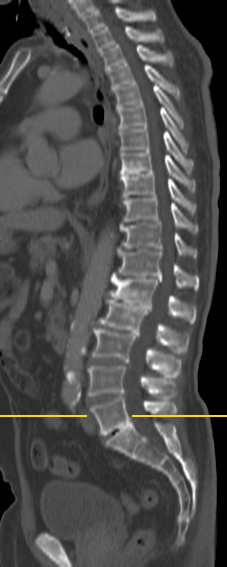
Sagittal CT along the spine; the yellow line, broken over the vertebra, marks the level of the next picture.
Level: L5.
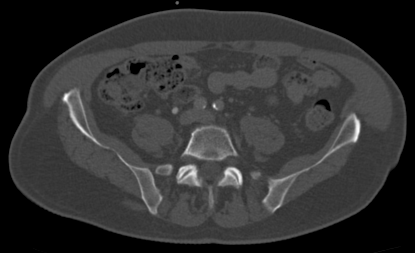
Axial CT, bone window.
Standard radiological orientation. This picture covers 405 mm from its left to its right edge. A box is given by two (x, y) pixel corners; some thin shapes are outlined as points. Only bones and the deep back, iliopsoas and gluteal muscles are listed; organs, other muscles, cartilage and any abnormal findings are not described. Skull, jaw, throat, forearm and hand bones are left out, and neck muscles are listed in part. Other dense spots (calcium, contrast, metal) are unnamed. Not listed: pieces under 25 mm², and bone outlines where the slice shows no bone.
The L5 vertebra is at (183, 126)-(236, 160) and (218, 171)-(237, 187) and (180, 171)-(200, 185) and (209, 188)-(213, 205). The left iliac bone is at outline (349, 112) (354, 112) (361, 124) (357, 139) (338, 148) (313, 170) (297, 177) (285, 192) (279, 207) (271, 213) (261, 202) (268, 194) (268, 181) (301, 171) (319, 160) (331, 147). Right iliac bone: outline (72, 88) (79, 89) (91, 131) (129, 163) (151, 172) (154, 185) (162, 195) (156, 214) (149, 211) (141, 197) (140, 186) (131, 169) (113, 151) (100, 147) (75, 125) (68, 104) (61, 99) (64, 92). Sacrum at (155, 164)-(173, 174) and (251, 172)-(257, 177) and (178, 168)-(185, 173). Left paraspinal muscles: (218, 191)-(260, 225). Right paraspinal muscles at (163, 186)-(205, 224). The right gluteus maximus is at (120, 200)-(140, 210). Left gluteus medius: outline (343, 146) (350, 146) (351, 151) (341, 170) (301, 196) (288, 199) (289, 189) (298, 178) (313, 171). Right gluteus medius at outline (60, 121) (67, 121) (84, 140) (111, 155) (134, 178) (137, 193) (129, 193) (75, 162) (64, 150) (58, 136). Left psoas muscle: (240, 117)-(280, 153). Left iliopsoas muscle: (278, 154)-(316, 174). Left iliacus muscle at (325, 126)-(337, 147). Right psoas muscle at (134, 115)-(173, 150). Right iliacus muscle: outline (94, 126) (104, 134) (127, 144) (140, 158) (140, 162) (129, 160) (116, 148) (101, 140) (95, 133).